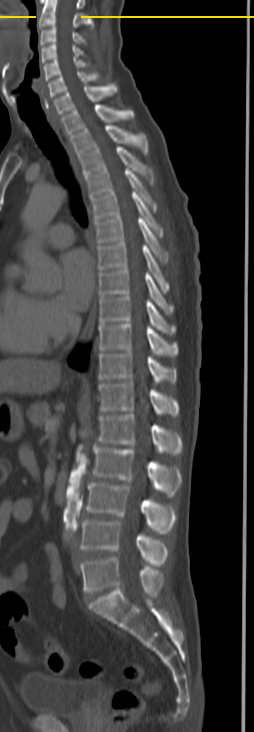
The yellow line on this side view shows where the following axial slice lies.
The line crosses the C2 vertebral body.
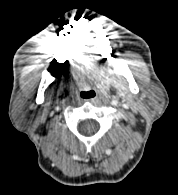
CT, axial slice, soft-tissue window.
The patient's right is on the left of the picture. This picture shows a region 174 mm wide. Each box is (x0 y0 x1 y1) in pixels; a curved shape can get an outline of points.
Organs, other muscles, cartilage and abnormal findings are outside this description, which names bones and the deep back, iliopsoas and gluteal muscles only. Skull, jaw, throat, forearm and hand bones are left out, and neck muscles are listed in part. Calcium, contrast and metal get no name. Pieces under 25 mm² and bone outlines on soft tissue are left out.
C2 vertebra: outline 85,102 93,107 119,110 112,115 113,124 95,139 89,151 85,142 71,131 62,114 65,108 78,109.